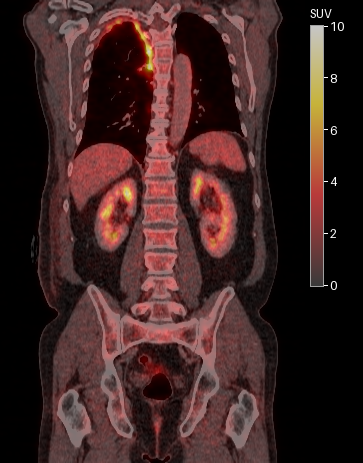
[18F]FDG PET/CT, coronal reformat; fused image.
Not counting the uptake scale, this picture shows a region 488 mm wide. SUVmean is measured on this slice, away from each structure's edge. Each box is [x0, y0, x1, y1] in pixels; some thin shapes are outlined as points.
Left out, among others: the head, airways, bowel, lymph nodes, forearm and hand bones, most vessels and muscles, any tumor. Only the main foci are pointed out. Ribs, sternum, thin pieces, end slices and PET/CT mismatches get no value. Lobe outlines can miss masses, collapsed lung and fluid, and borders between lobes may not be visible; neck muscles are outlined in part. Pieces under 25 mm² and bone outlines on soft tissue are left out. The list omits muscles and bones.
The plane lies in the back part of the trunk.
Structures:
- Left kidney: [189, 169, 236, 258]; SUVmean 3.1, above the liver
- Right kidney: [94, 178, 136, 250]; SUVmean 3.6, above the liver
- Liver: [70, 144, 131, 209]; SUVmean 2.4
- Left lower lobe: [182, 60, 241, 145]; SUVmean 0.6, well below the liver
- Right lower lobe: [75, 75, 151, 162]; SUVmean 0.7, well below the liver
- Left upper lobe: [176, 13, 232, 89]; SUVmean 0.4, well below the liver
- Right upper lobe: [85, 28, 143, 121]; SUVmean 0.6, well below the liver
- Spleen: [189, 131, 245, 171]; SUVmean 2.5, similar to the liver
- Aorta: [170, 54, 191, 145]; SUVmean 1.8, below the liver
Increased uptake in or close to the left kidney lies at [193, 176, 203, 194], [209, 195, 228, 246] and [213, 184, 215, 186]; brightest of these: peak SUV 7.2 in this picture. Increased uptake in or close to the right kidney lies at [101, 202, 117, 241], [109, 197, 112, 200] and [116, 184, 132, 201]; brightest of these: peak SUV 9.1 in this picture.
An area of increased uptake lies in the chest, right of the midline, next to the right upper lobe and the spine, covering [132, 19, 155, 80]; peak SUV 9.6 in this picture. Focal uptake in the chest, right of the midline, next to the right upper lobe and a right rib, at [106, 17, 123, 31]: peak SUV 5.8 in this picture.